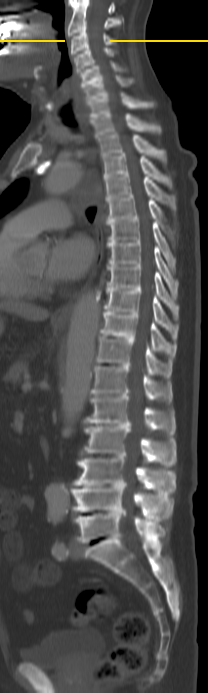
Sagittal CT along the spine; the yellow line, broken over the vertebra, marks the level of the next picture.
The slice is at C3.
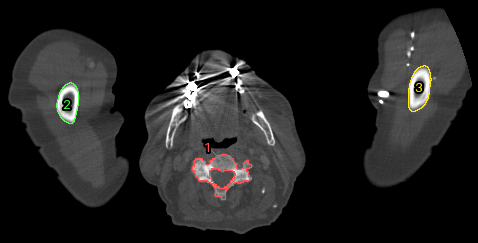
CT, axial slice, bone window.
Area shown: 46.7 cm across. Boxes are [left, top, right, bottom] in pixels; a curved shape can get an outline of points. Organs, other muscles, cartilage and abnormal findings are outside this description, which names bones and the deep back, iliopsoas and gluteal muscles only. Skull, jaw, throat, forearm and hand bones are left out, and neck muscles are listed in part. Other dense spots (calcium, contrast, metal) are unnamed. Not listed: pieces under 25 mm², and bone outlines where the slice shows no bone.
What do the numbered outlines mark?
1: C3 vertebra
2: right humerus
3: left humerus